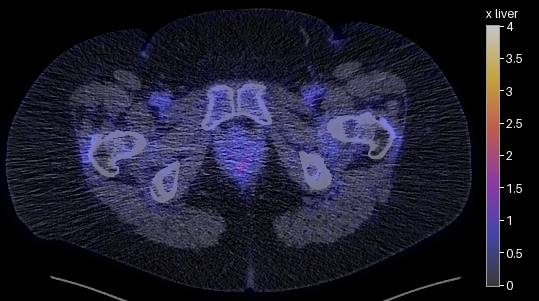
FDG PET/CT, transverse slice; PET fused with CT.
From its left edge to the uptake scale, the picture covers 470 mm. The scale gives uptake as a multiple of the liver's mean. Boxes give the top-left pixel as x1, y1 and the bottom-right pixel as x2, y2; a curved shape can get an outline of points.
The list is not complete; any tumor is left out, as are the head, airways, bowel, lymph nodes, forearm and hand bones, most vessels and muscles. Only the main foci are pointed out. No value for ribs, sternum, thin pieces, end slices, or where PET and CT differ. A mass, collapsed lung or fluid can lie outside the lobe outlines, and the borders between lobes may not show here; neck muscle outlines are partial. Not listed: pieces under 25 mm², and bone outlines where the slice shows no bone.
Pelvic level.
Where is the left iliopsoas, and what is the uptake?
At x1=323 y1=86 x2=353 y2=110; mean uptake 0.2 times the liver's.
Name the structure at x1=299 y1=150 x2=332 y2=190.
Left ischium, mean uptake 0.4 times the liver's.
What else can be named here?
Left femoral vein: x1=303 y1=86 x2=311 y2=96
Right pubic bone: x1=201 y1=85 x2=234 y2=131; mean uptake 0.6 times the liver's
Left femur: x1=318 y1=112 x2=394 y2=159; mean uptake 0.4 times the liver's
Right ischium: x1=152 y1=161 x2=179 y2=202; mean uptake 0.4 times the liver's
Left gluteus maximus: x1=278 y1=163 x2=390 y2=245; mean uptake 0.2 times the liver's
Left pubic bone: x1=237 y1=83 x2=271 y2=126; mean uptake 0.6 times the liver's
Right femur: x1=87 y1=130 x2=146 y2=176; mean uptake 0.4 times the liver's
Right gluteus maximus: x1=92 y1=180 x2=220 y2=247; mean uptake 0.2 times the liver's
Right iliopsoas: x1=126 y1=102 x2=151 y2=127; mean uptake 0.2 times the liver's